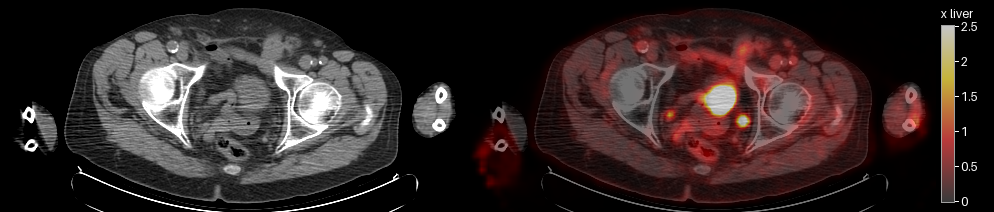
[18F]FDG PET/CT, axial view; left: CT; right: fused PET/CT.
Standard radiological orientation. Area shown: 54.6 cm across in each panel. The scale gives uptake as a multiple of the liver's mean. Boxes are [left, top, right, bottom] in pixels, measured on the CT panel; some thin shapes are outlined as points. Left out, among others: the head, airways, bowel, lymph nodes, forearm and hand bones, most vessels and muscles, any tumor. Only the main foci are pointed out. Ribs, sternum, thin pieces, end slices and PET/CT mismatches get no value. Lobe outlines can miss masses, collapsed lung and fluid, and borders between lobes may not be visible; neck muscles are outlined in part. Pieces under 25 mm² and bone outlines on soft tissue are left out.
Pelvis.
| Structure | Location | Uptake |
|---|---|---|
| bladder | [236, 77, 268, 108] | peak above the display maximum of 2.5 x liver |
| left external iliac or femoral artery | [312, 56, 326, 65] | - |
| right external iliac or femoral artery | [167, 41, 177, 52] | - |
| left external iliac or femoral vein | [299, 56, 313, 69] | - |
| right external iliac or femoral vein | [176, 47, 187, 61] | - |
| left gluteus maximus | outline 368,133 372,135 371,143 342,164 271,181 253,182 247,179 250,173 262,167 312,152 341,138 | about 0.3 x liver |
| right gluteus maximus | outline 104,114 122,118 138,126 184,155 204,164 208,169 207,173 200,177 179,174 119,146 108,138 103,128 | about 0.2 x liver |
| right gluteus medius | [93, 53, 117, 111] | about 0.2 x liver |
| right gluteus minimus | [116, 65, 142, 111] | about 0.3 x liver |
| left iliopsoas muscle | [319, 61, 343, 79] | about 0.2 x liver |
| right iliopsoas muscle | [142, 40, 167, 63] | about 0.1 x liver |
| left pelvic bone around the acetabulum | outline 274,67 288,74 311,78 312,83 305,91 296,94 294,108 326,125 319,134 279,152 276,150 287,132 288,95 278,85 | about 0.3 x liver |
| right pelvic bone around the acetabulum | [143, 63, 204, 141] | about 0.1 x liver |
| coccyx or lowest sacrum | [220, 165, 239, 172] | - |
| left femur | [299, 82, 342, 124] | about 0.1 x liver |
| right femur | [138, 68, 173, 105] | about 0.0 x liver |
Further areas of uptake in the abdomen or pelvis: [268, 116, 277, 125]; peak above the display maximum of 2.5 x liver.